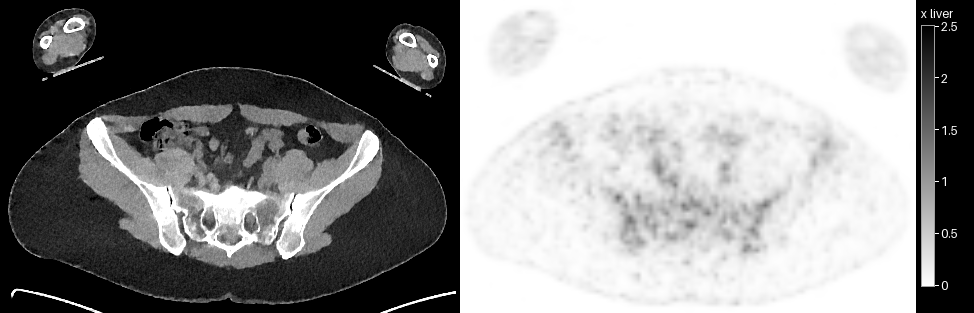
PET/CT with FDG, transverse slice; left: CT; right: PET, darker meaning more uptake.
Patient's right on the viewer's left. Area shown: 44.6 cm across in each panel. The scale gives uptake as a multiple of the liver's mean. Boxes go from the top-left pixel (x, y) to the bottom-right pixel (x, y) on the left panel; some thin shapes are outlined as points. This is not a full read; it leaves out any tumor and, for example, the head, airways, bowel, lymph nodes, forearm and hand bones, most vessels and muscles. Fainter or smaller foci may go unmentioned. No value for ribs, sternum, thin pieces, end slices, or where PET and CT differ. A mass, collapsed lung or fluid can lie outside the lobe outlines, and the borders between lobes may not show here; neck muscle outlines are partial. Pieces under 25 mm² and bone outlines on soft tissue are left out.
Pelvis.
[{"structure": "left iliac artery", "location": "(266, 158) to (274, 164)"}, {"structure": "right iliac artery", "location": "(194, 154) to (200, 163)"}, {"structure": "left iliac vein", "location": "(261, 170) to (273, 184)"}, {"structure": "right iliac vein", "location": "(194, 164) to (203, 177)"}, {"structure": "left deep back muscles", "location": "(235, 247) to (271, 266)", "uptake": "mean uptake 0.2 times the liver's"}, {"structure": "right deep back muscles", "location": "(190, 244) to (225, 263)", "uptake": "mean uptake 0.2 times the liver's"}, {"structure": "left gluteus maximus", "location": "(306, 235) to (331, 250)"}, {"structure": "right gluteus maximus", "location": "outline (118, 218) (126, 218) (145, 227) (156, 238) (156, 246) (121, 226)", "uptake": "mean uptake 0.2 times the liver's"}, {"structure": "left gluteus medius", "location": "outline (375, 158) (379, 158) (380, 169) (373, 189) (328, 229) (320, 234) (309, 234) (310, 219) (327, 196) (354, 178)", "uptake": "mean uptake 0.2 times the liver's"}, {"structure": "right gluteus medius", "location": "outline (81, 148) (97, 154) (145, 199) (154, 216) (152, 226) (144, 226) (83, 180) (78, 169)", "uptake": "mean uptake 0.2 times the liver's"}, {"structure": "left iliopsoas", "location": "(267, 142) to (356, 190)", "uptake": "mean uptake 0.2 times the liver's"}, {"structure": "right iliopsoas", "location": "(113, 138) to (193, 183)", "uptake": "mean uptake 0.2 times the liver's"}, {"structure": "left ilium", "location": "outline (367, 129) (378, 138) (375, 156) (364, 168) (324, 196) (307, 219) (303, 230) (304, 245) (300, 251) (282, 258) (276, 244) (290, 217) (294, 196) (317, 192) (338, 178) (353, 162)", "uptake": "mean uptake 0.7 times the liver's"}, {"structure": "right ilium", "location": "outline (95, 117) (100, 117) (105, 124) (118, 159) (145, 183) (166, 189) (178, 232) (184, 241) (180, 254) (173, 254) (159, 240) (158, 223) (142, 190) (93, 145) (86, 127)", "uptake": "mean uptake 0.7 times the liver's"}, {"structure": "sacrum", "location": "(169, 189) to (292, 257)", "uptake": "mean uptake 0.7 times the liver's"}]